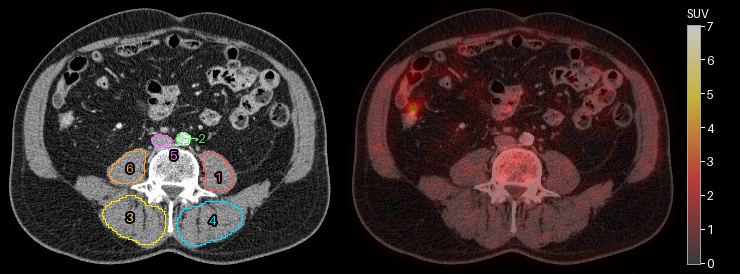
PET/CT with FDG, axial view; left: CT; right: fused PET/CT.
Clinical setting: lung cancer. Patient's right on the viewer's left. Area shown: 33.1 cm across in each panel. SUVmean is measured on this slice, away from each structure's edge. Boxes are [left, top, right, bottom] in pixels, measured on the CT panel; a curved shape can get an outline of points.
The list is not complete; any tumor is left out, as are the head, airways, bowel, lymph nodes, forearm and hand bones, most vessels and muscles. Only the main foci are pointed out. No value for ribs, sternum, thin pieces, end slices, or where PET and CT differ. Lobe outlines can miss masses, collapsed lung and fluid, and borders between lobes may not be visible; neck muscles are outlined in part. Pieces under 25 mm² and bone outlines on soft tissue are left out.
Abdomen.
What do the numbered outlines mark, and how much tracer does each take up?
1: left psoas, SUVmean 0.9
2: aorta
3: right deep back muscles, SUVmean 0.7
4: left deep back muscles, SUVmean 0.6
5: inferior vena cava
6: right psoas, SUVmean 0.9
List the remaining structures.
Vertebra: [132, 149, 215, 202] and [168, 201, 171, 231]; SUVmean 1.9